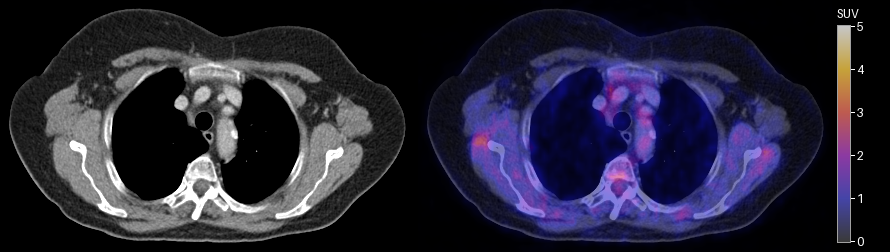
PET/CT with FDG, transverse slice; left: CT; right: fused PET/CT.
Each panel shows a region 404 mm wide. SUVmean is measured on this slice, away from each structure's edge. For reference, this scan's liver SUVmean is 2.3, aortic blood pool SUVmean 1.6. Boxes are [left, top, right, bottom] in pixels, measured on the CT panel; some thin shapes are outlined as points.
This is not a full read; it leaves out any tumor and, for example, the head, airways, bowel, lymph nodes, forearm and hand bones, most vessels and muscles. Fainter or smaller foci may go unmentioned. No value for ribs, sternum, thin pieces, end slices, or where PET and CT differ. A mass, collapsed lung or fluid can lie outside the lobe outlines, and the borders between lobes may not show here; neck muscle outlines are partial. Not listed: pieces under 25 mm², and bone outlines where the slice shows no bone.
Chest.
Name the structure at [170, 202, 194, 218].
Right deep back muscles, SUVmean 1.1.
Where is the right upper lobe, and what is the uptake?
At [113, 71, 208, 198]; SUVmean 0.5, well below the liver.
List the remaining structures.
Sternum: [190, 64, 238, 79]
Left upper lobe: [222, 82, 297, 201]; SUVmean 0.5, well below the liver
Aorta: [218, 125, 234, 153]
Vertebrae (parts of two levels): [187, 155, 217, 181] and [170, 180, 197, 207] and [205, 186, 215, 198] and [193, 196, 209, 218] and [215, 199, 226, 208]; SUVmean 1.5
Right scapula: outline 73,140 86,147 84,165 96,187 112,206 124,209 125,214 111,213 99,207 99,195 82,169 82,155 70,146
Left scapula: outline 339,147 342,153 329,162 326,174 307,200 309,208 301,213 277,216 277,213 297,205 314,187 324,172 326,152
Left deep back muscles: [204, 202, 226, 218]; SUVmean 0.9
Left ribs: outline 264,74 269,76 275,74 287,83 296,102 292,115 278,91 269,83 269,76 and [289, 155, 301, 184] and [218, 183, 263, 211]
Right ribs: [131, 65, 165, 90] and [105, 114, 112, 145] and [107, 160, 124, 191] and [161, 178, 185, 203]